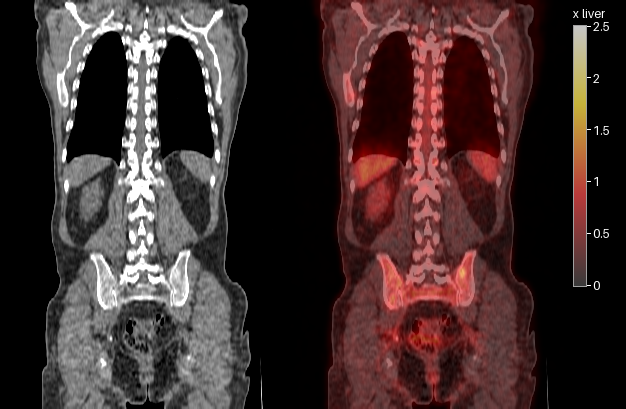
PET/CT with FDG, coronal reformat; left: CT; right: fused PET/CT.
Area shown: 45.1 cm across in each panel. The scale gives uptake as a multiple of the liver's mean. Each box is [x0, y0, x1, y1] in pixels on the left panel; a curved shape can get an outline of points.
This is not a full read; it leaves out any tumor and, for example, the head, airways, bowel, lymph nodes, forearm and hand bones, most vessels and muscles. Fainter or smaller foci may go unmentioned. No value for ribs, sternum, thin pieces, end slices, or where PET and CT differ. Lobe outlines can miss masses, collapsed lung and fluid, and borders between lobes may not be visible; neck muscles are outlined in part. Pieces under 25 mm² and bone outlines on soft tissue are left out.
The plane lies in the back part of the trunk.
Right kidney: [80, 181, 103, 218]. Liver [69, 153, 110, 186]: mean uptake on this slice 1.0 times the whole liver's mean. The left lower lobe is at [158, 37, 212, 155], mean uptake 0.3 times the liver's. Right lower lobe, [67, 50, 126, 161], mean uptake 0.2 times the liver's. Right upper lobe at [92, 31, 121, 52]. The spleen is at [180, 150, 210, 180], mean uptake 0.8 times the liver's. Left deep back muscles [146, 194, 180, 258] and [148, 12, 165, 40]: mean uptake 0.3 times the liver's. Right deep back muscles [108, 206, 135, 264] and [125, 9, 143, 40]: mean uptake 0.3 times the liver's. The left gluteus maximus is at [183, 275, 231, 402], mean uptake 0.3 times the liver's. Right gluteus maximus [58, 281, 95, 405] and [96, 378, 103, 383]: mean uptake 0.3 times the liver's. Left gluteus medius [188, 259, 202, 286]: mean uptake 0.2 times the liver's. The right gluteus medius is at [79, 259, 96, 292], mean uptake 0.3 times the liver's. Left ilium, [170, 250, 189, 305], mean uptake 0.9 times the liver's. The right ilium is at [91, 253, 114, 308], mean uptake 0.9 times the liver's. Right ischium: [101, 359, 105, 367]. Sacrum, [114, 275, 172, 305], mean uptake 0.9 times the liver's. The left scapula is at outline 215,12 221,12 221,15 218,21 215,21 207,31 206,40 213,47 217,59 220,75 219,105 216,99 219,75 212,50 209,49 203,33 200,33 199,30 188,30 184,24 186,22 187,25 192,25 193,28 205,28 212,21. Right scapula: outline 66,3 72,3 80,21 85,22 86,25 91,25 91,27 88,27 83,36 80,37 80,40 76,40 73,44 69,68 66,69 63,75 67,105 61,105 57,90 57,75 66,68 74,37 81,33 80,25 75,21 71,12 68,11 and [100, 16, 110, 24]. The vertebrae (parts of 16 levels) are at [146, 6, 148, 11] and [144, 22, 146, 27] and [126, 25, 131, 30] and [158, 28, 163, 33] and [139, 31, 149, 40] and [129, 41, 158, 52] and [133, 53, 139, 61] and [146, 53, 151, 65] and [134, 72, 137, 83] and [146, 72, 149, 83] and [132, 87, 137, 99] and [145, 87, 150, 99] and [132, 103, 137, 115] and [145, 103, 150, 115] and [131, 119, 135, 130] and [145, 119, 149, 130] and [129, 134, 135, 149] and [146, 134, 151, 149] and [127, 150, 137, 177] and [142, 150, 151, 177] and outline 129,172 131,172 133,181 137,181 138,178 147,181 149,172 151,172 153,177 160,178 162,183 158,183 157,186 156,183 148,184 148,199 143,193 138,193 136,199 133,199 132,184 119,183 119,181 127,177 and [127, 190, 131, 202] and [150, 190, 154, 202] and [133, 200, 149, 218] and [128, 212, 132, 221] and [150, 212, 153, 218] and [138, 219, 145, 233] and [129, 231, 134, 243] and [149, 234, 153, 243] and outline 141,240 143,240 143,246 145,247 146,252 144,253 144,255 142,255 141,252 138,252 137,255 133,255 132,258 130,258 133,250 138,250 141,246 and [127, 250, 130, 258] and [127, 259, 156, 274], mean uptake 0.7 times the liver's. Right ribs: outline 119,22 119,24 121,25 120,30 103,30 102,33 97,33 96,36 92,36 97,28 107,28 108,25 118,25 and [122, 34, 127, 43] and [83, 44, 91, 55] and [126, 50, 132, 58] and [77, 62, 83, 71] and [127, 66, 132, 77] and [73, 81, 78, 90] and [127, 81, 132, 93] and [127, 97, 130, 108] and [70, 100, 75, 108] and [126, 119, 129, 127] and [66, 122, 72, 130] and [122, 137, 127, 146] and [62, 150, 65, 161] and [120, 162, 124, 168] and [64, 181, 67, 193]. Left ribs at outline 171,25 173,25 174,28 184,28 185,31 192,31 192,33 195,34 197,43 193,43 189,36 183,36 182,33 171,33 171,31 168,30 and [160, 41, 165, 46] and [196, 50, 203, 58] and [153, 53, 159, 61] and [202, 69, 208, 77] and [151, 69, 156, 77] and [151, 81, 155, 93] and [205, 84, 211, 96] and [152, 100, 155, 108] and [208, 103, 213, 115] and [152, 119, 155, 127] and [212, 125, 217, 133] and [152, 140, 157, 146] and [216, 150, 219, 161] and [155, 162, 160, 168] and [211, 175, 214, 186].